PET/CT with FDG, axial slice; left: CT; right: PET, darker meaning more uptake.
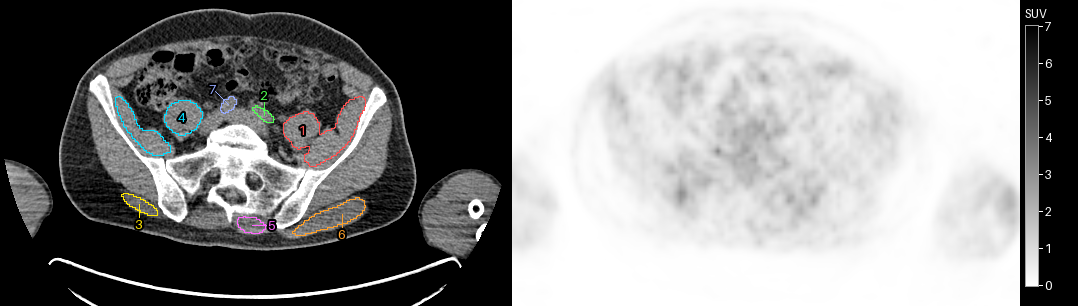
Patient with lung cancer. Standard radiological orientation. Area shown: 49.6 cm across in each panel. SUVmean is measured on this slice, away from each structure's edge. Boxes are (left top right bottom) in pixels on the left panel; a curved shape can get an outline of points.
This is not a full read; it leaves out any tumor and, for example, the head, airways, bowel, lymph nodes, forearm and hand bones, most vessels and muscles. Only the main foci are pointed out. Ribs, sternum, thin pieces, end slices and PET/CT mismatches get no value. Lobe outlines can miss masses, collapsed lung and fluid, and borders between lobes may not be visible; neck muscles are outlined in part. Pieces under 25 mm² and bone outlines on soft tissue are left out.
The slice passes through the pelvis.
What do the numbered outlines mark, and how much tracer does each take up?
1: left iliopsoas muscle, mean SUV 0.8
2: left iliac artery
3: right gluteus maximus, mean SUV 0.5
4: right psoas and iliacus, mean SUV 0.7
5: left paraspinal muscles, mean SUV 1.0
6: left gluteus maximus, mean SUV 0.7
7: right iliac artery
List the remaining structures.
Left iliac vein: (226 108 270 139); mean SUV 1.6
Right iliac vein: (200 110 223 133); mean SUV 1.5
Right paraspinal muscles: (189 205 223 227); mean SUV 0.6
Left gluteus medius: outline 381,116 388,120 388,138 379,175 367,186 330,203 314,206 312,202 321,185 357,153 375,120; mean SUV 0.8
Right gluteus medius: outline 89,103 94,103 102,111 123,146 150,174 154,183 151,195 134,192 106,169 92,138; mean SUV 0.7
Left iliac bone: outline 375,87 384,93 385,101 368,120 356,146 320,180 307,209 297,221 285,227 275,226 275,216 298,189 306,171 322,170 349,146; mean SUV 1.5
Right iliac bone: outline 98,74 103,74 108,82 120,126 146,156 163,160 165,172 182,193 187,213 180,221 166,215 158,206 154,176 115,129 91,89 91,82; mean SUV 1.7
Sacrum: (166 142 303 221); mean SUV 1.5
Vertebra: (213 125 262 147); mean SUV 2.1